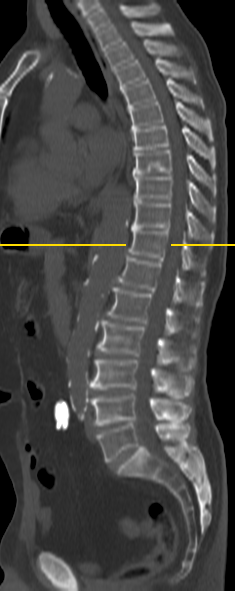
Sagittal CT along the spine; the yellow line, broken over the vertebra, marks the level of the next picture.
The line runs through the body of T11.
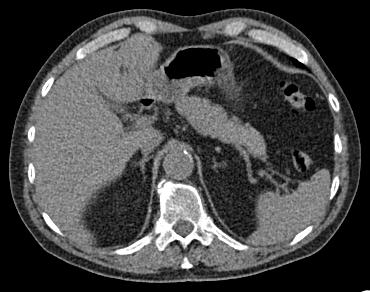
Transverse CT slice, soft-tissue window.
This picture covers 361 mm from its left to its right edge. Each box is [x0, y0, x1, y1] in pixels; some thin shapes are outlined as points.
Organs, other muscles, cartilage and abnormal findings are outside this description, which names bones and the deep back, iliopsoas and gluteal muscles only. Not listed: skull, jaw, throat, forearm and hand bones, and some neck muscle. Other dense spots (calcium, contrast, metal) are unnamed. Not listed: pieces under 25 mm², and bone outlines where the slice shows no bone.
Labeled structures:
- Part of T10: [182, 258, 190, 267]
- T11: [156, 181, 213, 250]
- Left rib 6: [298, 53, 306, 62]
- Left rib 7: [330, 94, 338, 110]
- Left rib 8: [334, 134, 341, 151]
- Left rib 9: [331, 177, 338, 197]
- Left rib 10: [291, 226, 312, 244]
- Left rib 11: outline 208,218 219,231 240,245 247,246 247,248 236,248 208,231 205,226
- Right rib 7: [42, 77, 53, 94]
- Right rib 8: [28, 126, 33, 140]
- Right rib 9: [28, 163, 33, 180]
- Right rib 10: [42, 212, 59, 233]
- Right rib 11: [114, 236, 151, 253] and [155, 222, 160, 233]
- Left paraspinal muscles: [191, 243, 250, 267]
- Right paraspinal muscles: [119, 246, 179, 268]